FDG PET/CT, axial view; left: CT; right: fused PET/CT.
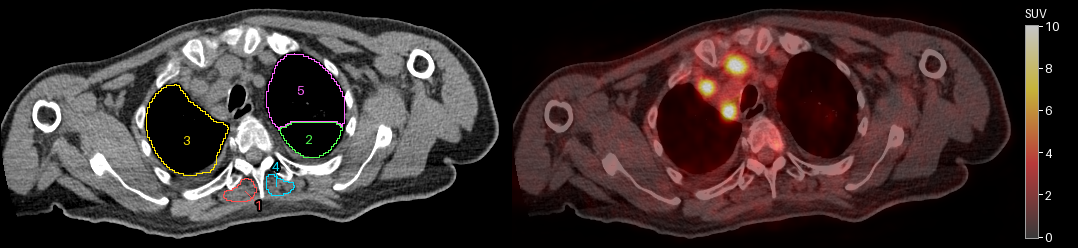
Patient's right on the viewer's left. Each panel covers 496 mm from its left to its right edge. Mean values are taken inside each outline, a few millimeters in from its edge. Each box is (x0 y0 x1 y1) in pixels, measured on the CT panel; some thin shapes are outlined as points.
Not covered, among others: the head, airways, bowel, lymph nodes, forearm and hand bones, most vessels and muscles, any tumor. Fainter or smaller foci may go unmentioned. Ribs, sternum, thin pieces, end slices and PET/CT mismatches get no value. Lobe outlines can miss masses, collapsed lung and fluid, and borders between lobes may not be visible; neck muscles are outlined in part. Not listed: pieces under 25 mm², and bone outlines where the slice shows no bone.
Thoracic level.
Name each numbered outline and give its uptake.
1: right paraspinal muscles, mean SUV 1.3
2: lower lobe of the left lung, mean SUV 0.9
3: upper lobe of the right lung, mean SUV 1.1
4: left paraspinal muscles, mean SUV 1.3
5: upper lobe of the left lung, mean SUV 0.9
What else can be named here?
Left clavicle: (243 27 262 52); mean SUV 2.0
Right clavicle: (180 39 204 65); mean SUV 1.9
Left humerus: (407 48 433 77); mean SUV 0.8
Right humerus: (32 100 60 132); mean SUV 0.8
Left scapula: outline 383,123 390,128 389,142 374,152 351,183 342,189 335,188 336,184 349,181 369,157 379,127; mean SUV 1.3
Right scapula: outline 95,152 103,156 126,185 151,198 165,197 166,202 158,204 142,197 126,188 109,172 99,175 90,162 90,157; mean SUV 1.2
Sternum: (224 27 242 44) and (204 39 216 47)
Vertebrae (parts of three levels): (238 116 257 129) and (237 124 270 152) and (261 156 273 164) and (237 159 247 163) and outline 272,161 271,166 263,171 261,197 260,188 254,176 235,165 239,162 259,168 266,162 and (275 167 291 180) and (228 174 240 189); mean SUV 2.7
Right ribs: (157 64 177 87) and (137 107 145 127) and (230 139 234 148) and (143 141 150 155) and outline 232,163 225,184 200,197 189,198 184,195 186,191 196,190 208,184 and (155 168 170 183)
Left ribs: (269 34 297 53) and (324 61 337 75) and (345 91 351 107) and (346 118 354 135) and (275 152 340 173)
A focus of increased uptake lies in the chest, right of the midline, next to the upper lobe of the right lung, at (207 92 230 122); peak above the display maximum of SUV 10. A focus of increased uptake lies in the chest, right of the midline, at (210 52 238 84); peak above the display maximum of SUV 10. Focal uptake in the chest, right of the midline, next to the upper lobe of the right lung, at (185 75 204 98): peak above the display maximum of SUV 10.